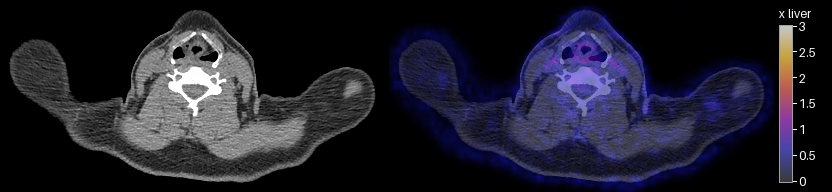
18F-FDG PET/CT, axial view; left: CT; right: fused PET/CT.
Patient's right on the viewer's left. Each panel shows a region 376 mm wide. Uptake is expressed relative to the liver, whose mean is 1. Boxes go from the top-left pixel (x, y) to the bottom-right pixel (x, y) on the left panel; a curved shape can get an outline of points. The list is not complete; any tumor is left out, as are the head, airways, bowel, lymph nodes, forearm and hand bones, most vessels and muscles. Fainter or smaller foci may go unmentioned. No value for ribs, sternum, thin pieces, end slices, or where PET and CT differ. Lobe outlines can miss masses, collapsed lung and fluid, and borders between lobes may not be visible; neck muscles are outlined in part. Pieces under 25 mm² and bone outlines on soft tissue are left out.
Level of the middle cervical spine.
The cervical vertebra is at outline (193, 67) (201, 68) (209, 76) (218, 73) (219, 79) (225, 79) (218, 84) (221, 87) (218, 94) (206, 95) (196, 102) (195, 115) (182, 93) (169, 87) (173, 79) (168, 75) (173, 75) (176, 68) (177, 72) (185, 73), mean uptake 0.6 times the liver's.